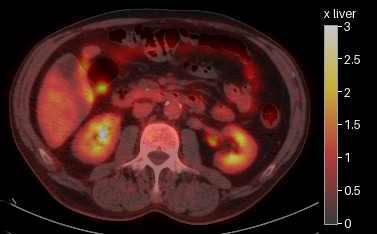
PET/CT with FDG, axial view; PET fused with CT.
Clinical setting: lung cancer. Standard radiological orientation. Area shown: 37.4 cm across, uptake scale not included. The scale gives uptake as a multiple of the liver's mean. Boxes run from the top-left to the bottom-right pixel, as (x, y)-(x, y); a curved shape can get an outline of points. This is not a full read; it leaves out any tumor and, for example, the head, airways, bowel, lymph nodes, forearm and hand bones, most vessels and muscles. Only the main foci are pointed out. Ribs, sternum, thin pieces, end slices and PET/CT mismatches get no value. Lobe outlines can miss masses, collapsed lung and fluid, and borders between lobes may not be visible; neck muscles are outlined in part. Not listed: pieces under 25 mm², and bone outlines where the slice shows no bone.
The slice passes through the abdomen.
Left kidney (213, 125)-(257, 172): mean uptake 1.5 times the liver's. Right kidney (72, 113)-(120, 162): mean uptake 1.4 times the liver's. Liver (36, 57)-(93, 147): here 1.1 times the whole liver's mean. Pancreas at (131, 79)-(157, 97). The aorta is at (163, 102)-(181, 119), mean uptake 1.0 times the liver's. The inferior vena cava is at (133, 103)-(152, 117), mean uptake 0.9 times the liver's. Left deep back muscles, (162, 175)-(217, 212), mean uptake 0.3 times the liver's. The right deep back muscles are at (94, 172)-(151, 209), mean uptake 0.3 times the liver's. Left psoas, (181, 130)-(199, 164), mean uptake 0.3 times the liver's. The right psoas is at (117, 127)-(136, 159), mean uptake 0.4 times the liver's. Vertebra, outline (154, 124) (164, 124) (175, 131) (178, 139) (176, 156) (183, 165) (192, 170) (174, 172) (167, 166) (163, 167) (157, 175) (156, 189) (155, 172) (150, 165) (146, 164) (138, 170) (124, 166) (138, 156) (143, 132) (146, 127), mean uptake 1.1 times the liver's. Right rib: (39, 149)-(49, 161). Left rib at (263, 165)-(274, 175).
Increased uptake in or close to the left kidney lies at (228, 155)-(239, 162) and (237, 135)-(242, 144); highest among them: peak uptake 2.6 times the liver's mean. On PET there is increased uptake at (96, 123)-(108, 142), in or next to the right kidney (peak above 3 times the liver's mean, the top of the scale).
There is increased uptake at (98, 84)-(105, 91) (peak uptake 2.6 times the liver's mean).